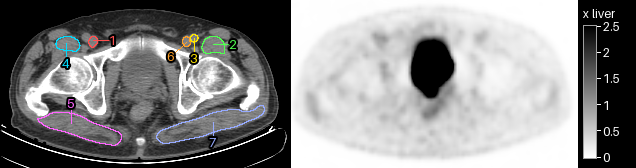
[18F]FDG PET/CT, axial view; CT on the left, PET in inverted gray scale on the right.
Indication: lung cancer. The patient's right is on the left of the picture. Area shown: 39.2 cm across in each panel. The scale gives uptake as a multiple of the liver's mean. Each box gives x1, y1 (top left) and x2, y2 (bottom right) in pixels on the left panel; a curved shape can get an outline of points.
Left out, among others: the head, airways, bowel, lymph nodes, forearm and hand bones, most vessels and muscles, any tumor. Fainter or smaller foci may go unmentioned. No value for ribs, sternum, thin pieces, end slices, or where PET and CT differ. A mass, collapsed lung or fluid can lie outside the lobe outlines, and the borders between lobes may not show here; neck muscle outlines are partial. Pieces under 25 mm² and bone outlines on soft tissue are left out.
Pelvic level.
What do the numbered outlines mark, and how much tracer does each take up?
1: right femoral vein
2: left iliopsoas, mean uptake 0.2 times the liver's
3: left femoral artery
4: right iliopsoas, mean uptake 0.4 times the liver's
5: right gluteus maximus, mean uptake 0.3 times the liver's
6: left femoral vein
7: left gluteus maximus, mean uptake 0.3 times the liver's
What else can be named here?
Urinary bladder: x1=122 y1=47 x2=161 y2=88; peak above 2.5 times the liver's mean, the top of the scale
Right femoral artery: x1=82 y1=33 x2=89 y2=40
Left acetabulum, superior pubic ramus and ischium: outline 143,40 159,41 170,48 199,56 187,68 185,77 212,96 200,102 191,112 181,113 178,110 179,65 174,60 164,59 156,44 150,47 145,45; mean uptake 0.4 times the liver's
Right acetabulum, superior pubic ramus and ischium: outline 133,38 137,38 138,42 121,59 109,60 102,67 105,111 102,114 90,112 81,101 73,96 88,88 97,79 95,68 85,56 105,51 124,40; mean uptake 0.5 times the liver's
Coccyx or lowest sacrum: x1=136 y1=138 x2=144 y2=144
Left femur: x1=191 y1=57 x2=240 y2=95 and x1=241 y1=84 x2=258 y2=108; mean uptake 0.1 times the liver's
Right femur: x1=26 y1=57 x2=92 y2=115; mean uptake 0.3 times the liver's
On PET there is increased uptake at x1=120 y1=39 x2=162 y2=97, in or next to the urinary bladder (peak above 2.5 times the liver's mean, the top of the scale).